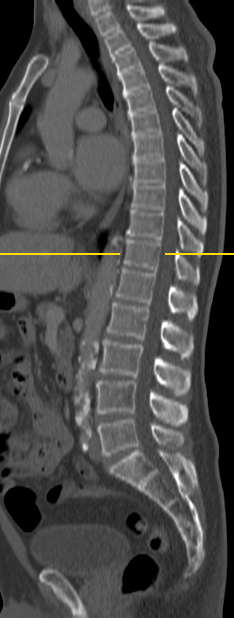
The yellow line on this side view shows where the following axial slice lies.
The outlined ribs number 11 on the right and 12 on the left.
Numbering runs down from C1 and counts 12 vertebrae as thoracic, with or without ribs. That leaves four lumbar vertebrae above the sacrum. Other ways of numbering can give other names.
Level: T11.
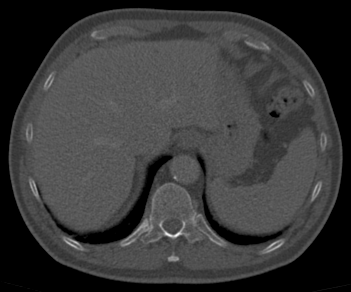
Axial CT, bone window.
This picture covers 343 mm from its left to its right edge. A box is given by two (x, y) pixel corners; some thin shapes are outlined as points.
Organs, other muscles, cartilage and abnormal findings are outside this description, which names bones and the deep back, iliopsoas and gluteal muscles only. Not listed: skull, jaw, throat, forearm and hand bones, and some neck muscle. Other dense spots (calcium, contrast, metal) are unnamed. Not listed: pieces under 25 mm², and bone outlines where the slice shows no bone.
Structures:
- Part of T10: (169, 256)-(178, 261)
- T11: (141, 183)-(203, 244)
- Left rib 7: (302, 80)-(314, 96)
- Left rib 8: (321, 132)-(326, 148)
- Left rib 9: (312, 180)-(321, 201)
- Left rib 10: (262, 239)-(285, 253)
- Left rib 11: outline (197, 215) (202, 217) (213, 233) (228, 244) (219, 245) (199, 230) (195, 222)
- Right rib 7: (44, 71)-(55, 88)
- Right rib 8: (25, 123)-(32, 139)
- Right rib 9: (28, 177)-(38, 198)
- Right rib 10: (62, 236)-(84, 250)
- Right rib 11: (119, 219)-(149, 245)
- Left paraspinal muscles: (179, 243)-(241, 267)
- Right paraspinal muscles: (104, 243)-(168, 265)